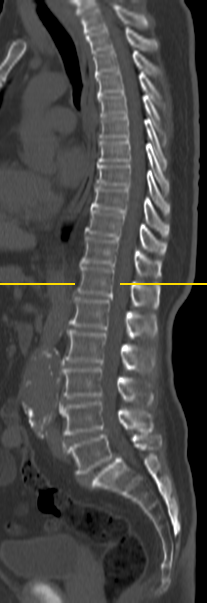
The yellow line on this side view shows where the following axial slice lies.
The slice is at T12.
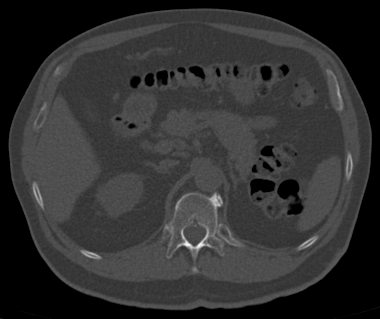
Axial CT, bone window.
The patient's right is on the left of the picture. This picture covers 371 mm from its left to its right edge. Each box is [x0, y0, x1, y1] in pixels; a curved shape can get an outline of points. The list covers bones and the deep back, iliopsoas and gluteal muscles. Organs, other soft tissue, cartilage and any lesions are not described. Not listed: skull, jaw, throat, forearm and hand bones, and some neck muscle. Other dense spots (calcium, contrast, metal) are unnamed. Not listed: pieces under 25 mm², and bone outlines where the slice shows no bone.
[{"structure": "T12 vertebra", "location": "[166, 193, 223, 259] and [192, 265, 197, 272]"}, {"structure": "left 9th rib", "location": "[332, 86, 342, 109]"}, {"structure": "left 10th rib", "location": "[346, 151, 351, 179]"}, {"structure": "left 11th rib", "location": "[298, 236, 317, 249]"}, {"structure": "left 12th rib", "location": "[219, 225, 243, 246]"}, {"structure": "right 9th rib", "location": "[35, 105, 46, 127]"}, {"structure": "right 10th rib", "location": "[33, 180, 43, 209]"}, {"structure": "right 11th rib", "location": "[79, 250, 100, 258]"}, {"structure": "right 12th rib", "location": "[164, 226, 168, 235]"}, {"structure": "left deep back muscles", "location": "[201, 250, 286, 279]"}, {"structure": "right deep back muscles", "location": "[107, 248, 188, 278]"}]